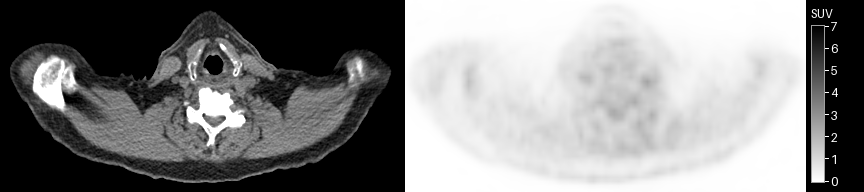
[18F]FDG PET/CT, transverse slice; left: CT; right: PET, darker meaning more uptake.
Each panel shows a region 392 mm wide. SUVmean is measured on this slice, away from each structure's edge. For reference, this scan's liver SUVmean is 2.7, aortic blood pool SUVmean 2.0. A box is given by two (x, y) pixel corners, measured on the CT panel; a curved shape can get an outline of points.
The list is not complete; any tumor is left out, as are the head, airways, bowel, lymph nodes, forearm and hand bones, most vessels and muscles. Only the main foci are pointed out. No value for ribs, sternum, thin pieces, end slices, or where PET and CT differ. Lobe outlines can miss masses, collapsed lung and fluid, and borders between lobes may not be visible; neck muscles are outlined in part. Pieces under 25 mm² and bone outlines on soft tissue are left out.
The slice passes through the middle of the neck.
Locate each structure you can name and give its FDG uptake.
Left deep back muscles (part), (220, 129)-(250, 154), SUVmean about 1.6. The right deep back muscles (part) are at (176, 127)-(202, 151), SUVmean about 1.3. Left clavicle: (350, 68)-(353, 79). Right clavicle at (63, 67)-(78, 89). Left scapula at (357, 60)-(366, 80). The right scapula is at (34, 56)-(65, 113), SUVmean about 0.6. Cervical vertebrae (parts of two levels) at (200, 89)-(227, 106) and outline (200, 95) (213, 107) (221, 104) (228, 95) (232, 101) (228, 109) (233, 114) (242, 110) (239, 114) (244, 122) (226, 125) (213, 137) (212, 145) (208, 145) (209, 135) (202, 124) (189, 122) (186, 114) (188, 107) (200, 109).